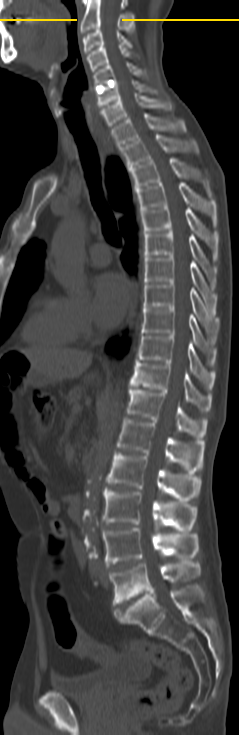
Sagittal CT along the spine; the yellow line, broken over the vertebra, marks the level of the next picture.
The slice is at C2.
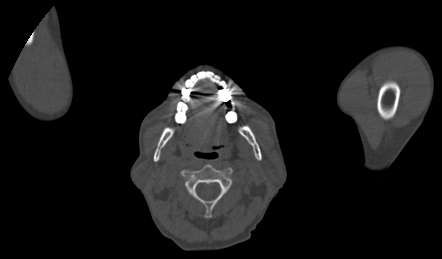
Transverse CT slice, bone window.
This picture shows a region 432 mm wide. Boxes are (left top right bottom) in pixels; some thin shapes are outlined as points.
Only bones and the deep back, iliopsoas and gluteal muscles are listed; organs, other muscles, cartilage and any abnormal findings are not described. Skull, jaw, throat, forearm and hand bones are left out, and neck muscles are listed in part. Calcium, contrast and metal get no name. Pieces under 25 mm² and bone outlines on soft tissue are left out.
C2 vertebra: outline 206,165 220,171 224,168 232,170 229,174 231,184 214,203 211,216 204,216 204,203 187,190 186,179 181,175 183,170 197,171. The left humerus is at (377 79 400 119).